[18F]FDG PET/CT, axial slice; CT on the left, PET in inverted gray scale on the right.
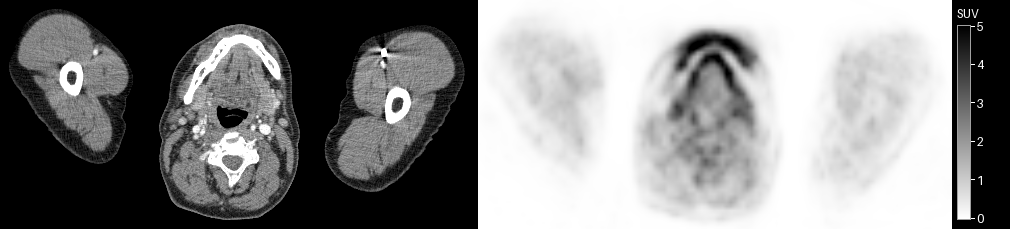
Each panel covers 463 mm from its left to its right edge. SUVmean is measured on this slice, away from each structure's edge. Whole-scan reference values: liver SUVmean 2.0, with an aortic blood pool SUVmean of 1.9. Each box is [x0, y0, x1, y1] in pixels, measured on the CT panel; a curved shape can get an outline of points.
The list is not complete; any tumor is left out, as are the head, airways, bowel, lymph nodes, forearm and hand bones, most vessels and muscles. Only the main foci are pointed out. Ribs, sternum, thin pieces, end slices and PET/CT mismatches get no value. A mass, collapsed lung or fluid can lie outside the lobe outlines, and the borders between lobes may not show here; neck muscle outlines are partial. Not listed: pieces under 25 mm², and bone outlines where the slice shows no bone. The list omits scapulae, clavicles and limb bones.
Level of the upper cervical spine.
[{"structure": "cervical vertebrae (parts of two levels)", "location": "[225, 133, 237, 138] and [208, 138, 257, 186]", "uptake": "SUVmean 2.3"}]
An area of increased uptake lies at the level of the upper neck, over 4 cm in front of the spine, near the midline, covering [193, 32, 276, 121]; peak above SUV 5, the top of the scale. There is a focus of increased uptake at the level of the upper neck, right of the midline, in front of the spine (peak SUV 3.5 in this picture), at [212, 111, 218, 124]. Focal uptake at the level of the upper neck, left of the midline, in front of the spine, at [240, 119, 245, 127]: peak SUV 3.0 in this picture.